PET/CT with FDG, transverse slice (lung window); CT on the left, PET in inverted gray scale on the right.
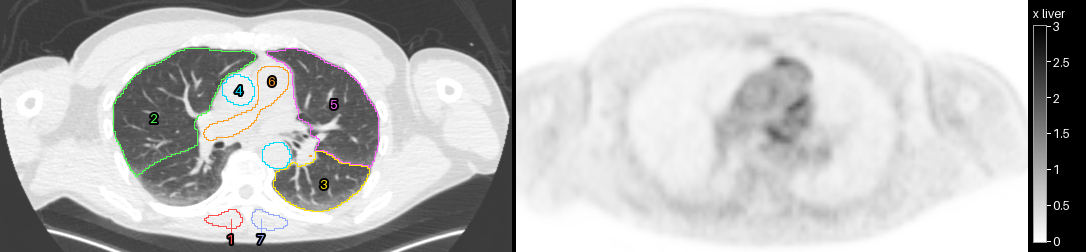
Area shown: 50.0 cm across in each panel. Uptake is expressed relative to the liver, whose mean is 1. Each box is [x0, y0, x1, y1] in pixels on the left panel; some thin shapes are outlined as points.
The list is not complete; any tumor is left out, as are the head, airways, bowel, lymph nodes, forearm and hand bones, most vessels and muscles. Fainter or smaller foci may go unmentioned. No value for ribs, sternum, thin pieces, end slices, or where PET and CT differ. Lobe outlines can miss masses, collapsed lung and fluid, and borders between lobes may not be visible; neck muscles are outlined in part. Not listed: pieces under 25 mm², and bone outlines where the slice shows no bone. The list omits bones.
Chest.
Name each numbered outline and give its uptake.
1: right deep back muscles, mean uptake 0.5 times the liver's
2: right upper lobe, mean uptake 0.2 times the liver's
3: left lower lobe, mean uptake 0.3 times the liver's
4: aorta, mean uptake 0.9 times the liver's
5: left upper lobe, mean uptake 0.2 times the liver's
6: pulmonary artery, mean uptake 0.9 times the liver's
7: left deep back muscles, mean uptake 0.5 times the liver's
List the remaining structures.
Right lower lobe: [136, 143, 240, 205]; mean uptake 0.3 times the liver's